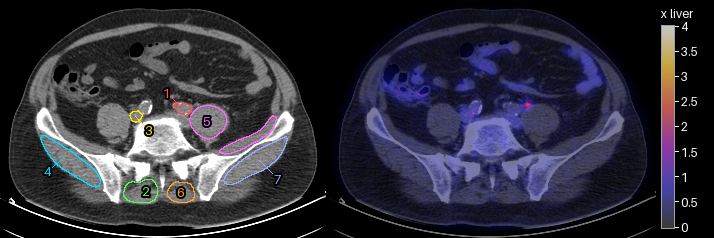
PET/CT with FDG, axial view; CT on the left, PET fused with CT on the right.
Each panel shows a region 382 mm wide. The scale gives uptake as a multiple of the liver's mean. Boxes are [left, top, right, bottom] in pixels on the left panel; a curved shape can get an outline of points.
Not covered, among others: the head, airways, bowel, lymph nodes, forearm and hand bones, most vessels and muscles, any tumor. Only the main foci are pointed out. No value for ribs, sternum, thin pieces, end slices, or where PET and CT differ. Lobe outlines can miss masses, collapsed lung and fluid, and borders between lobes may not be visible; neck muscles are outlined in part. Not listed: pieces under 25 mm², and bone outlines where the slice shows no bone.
The slice passes through the pelvis.
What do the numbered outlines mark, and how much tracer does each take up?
1: left iliac artery
2: right paraspinal muscles, about 0.3 x liver
3: right iliac vein
4: right gluteus medius, about 0.3 x liver
5: left psoas and iliacus, about 0.2 x liver
6: left paraspinal muscles, about 0.2 x liver
7: left gluteus medius, about 0.2 x liver
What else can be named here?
Right iliac artery: [138, 99, 151, 113]
Left iliac vein: [167, 111, 189, 127]
Left gluteus maximus: [218, 181, 252, 200]; about 0.2 x liver
Right gluteus maximus: [71, 185, 103, 201]
Right psoas muscle: [98, 105, 128, 139]; about 0.3 x liver
Right iliacus muscle: outline 61,128 89,143 101,146 104,150 93,152 80,147 67,138
Left iliac bone: outline 285,112 292,119 290,129 275,140 253,147 230,164 219,178 217,188 209,199 201,199 197,189 200,168 208,162 210,155 225,157 242,153 264,139; about 0.5 x liver
Right iliac bone: outline 42,108 49,113 57,131 84,152 96,156 111,155 120,179 117,202 111,200 104,191 98,170 84,155 39,128 37,114; about 0.5 x liver
Sacrum: [111, 156, 147, 173] and [175, 155, 209, 174]
Vertebra: [128, 119, 193, 156] and [160, 177, 163, 186]; about 0.7 x liver